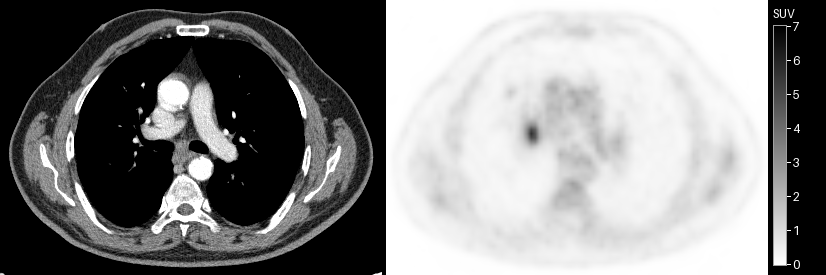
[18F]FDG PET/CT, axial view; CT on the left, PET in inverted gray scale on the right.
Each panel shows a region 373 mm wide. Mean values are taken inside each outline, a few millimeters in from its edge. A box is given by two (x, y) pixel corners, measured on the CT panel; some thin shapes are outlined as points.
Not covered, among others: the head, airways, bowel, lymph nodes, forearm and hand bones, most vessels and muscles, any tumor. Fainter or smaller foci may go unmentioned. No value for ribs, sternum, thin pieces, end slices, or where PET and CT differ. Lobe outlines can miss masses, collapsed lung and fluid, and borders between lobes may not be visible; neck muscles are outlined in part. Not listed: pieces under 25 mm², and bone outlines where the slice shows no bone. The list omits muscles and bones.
Chest.
[{"structure": "left lower lobe", "location": "(207, 159)-(294, 224)", "uptake": "SUVmean 0.4"}, {"structure": "right lower lobe", "location": "(101, 153)-(172, 227)", "uptake": "SUVmean 0.3"}, {"structure": "left upper lobe", "location": "(193, 39)-(303, 173)", "uptake": "SUVmean 0.3"}, {"structure": "right upper lobe", "location": "(75, 36)-(192, 210)", "uptake": "SUVmean 0.4"}, {"structure": "aorta", "location": "(158, 78)-(188, 106) and (189, 158)-(212, 180)", "uptake": "SUVmean 1.6"}, {"structure": "pulmonary artery", "location": "(189, 81)-(235, 158) and (149, 116)-(185, 137)", "uptake": "SUVmean 1.6"}]
There is a focus of increased uptake in the chest, right of the midline, next to the right upper lobe and the pulmonary artery (peak SUV 5.6 in this picture), at (139, 123)-(150, 143).